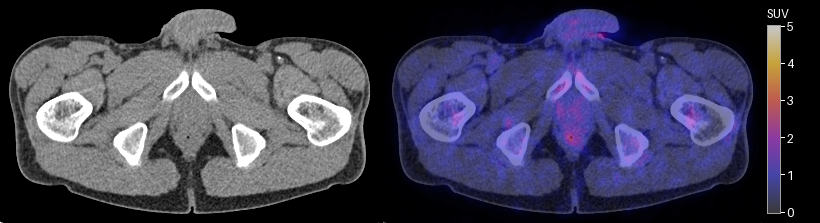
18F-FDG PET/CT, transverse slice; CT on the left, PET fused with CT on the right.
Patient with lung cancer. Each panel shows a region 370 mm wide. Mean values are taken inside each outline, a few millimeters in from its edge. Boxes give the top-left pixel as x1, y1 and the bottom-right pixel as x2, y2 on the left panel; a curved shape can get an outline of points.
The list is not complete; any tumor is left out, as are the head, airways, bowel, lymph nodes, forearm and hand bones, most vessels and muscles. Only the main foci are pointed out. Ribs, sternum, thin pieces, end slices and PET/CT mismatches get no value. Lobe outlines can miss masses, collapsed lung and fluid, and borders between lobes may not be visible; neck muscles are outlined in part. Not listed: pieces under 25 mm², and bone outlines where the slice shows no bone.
Pelvic level.
[{"structure": "left gluteus maximus", "location": "x1=205 y1=147 x2=344 y2=195", "uptake": "mean SUV 0.6"}, {"structure": "right gluteus maximus", "location": "x1=36 y1=141 x2=175 y2=194", "uptake": "mean SUV 0.6"}, {"structure": "left iliopsoas muscle", "location": "x1=276 y1=65 x2=309 y2=90", "uptake": "mean SUV 0.8"}, {"structure": "right iliopsoas muscle", "location": "x1=71 y1=68 x2=101 y2=93", "uptake": "mean SUV 0.7"}, {"structure": "left ischium", "location": "x1=231 y1=124 x2=264 y2=166", "uptake": "mean SUV 1.1"}, {"structure": "left pubis", "location": "x1=193 y1=70 x2=216 y2=104", "uptake": "mean SUV 1.3"}, {"structure": "right ischium", "location": "x1=114 y1=122 x2=146 y2=164", "uptake": "mean SUV 1.1"}, {"structure": "right pubis", "location": "x1=162 y1=71 x2=187 y2=103", "uptake": "mean SUV 1.5"}, {"structure": "left femur", "location": "x1=287 y1=95 x2=350 y2=145", "uptake": "mean SUV 0.8"}, {"structure": "right femur", "location": "x1=36 y1=92 x2=92 y2=141", "uptake": "mean SUV 0.9"}]